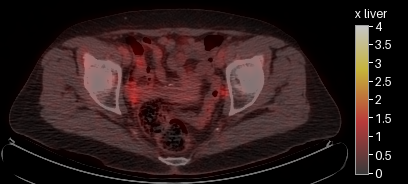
FDG PET/CT, transverse slice; fused image.
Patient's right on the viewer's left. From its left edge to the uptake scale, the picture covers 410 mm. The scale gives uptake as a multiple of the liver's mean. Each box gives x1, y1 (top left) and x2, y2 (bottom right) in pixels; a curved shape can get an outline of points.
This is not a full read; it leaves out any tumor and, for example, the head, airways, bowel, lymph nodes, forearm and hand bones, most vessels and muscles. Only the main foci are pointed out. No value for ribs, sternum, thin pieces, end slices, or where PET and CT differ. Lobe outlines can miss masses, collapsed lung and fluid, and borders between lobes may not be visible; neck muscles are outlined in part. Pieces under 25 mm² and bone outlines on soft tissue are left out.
The slice passes through the pelvis.
[{"structure": "left external iliac or femoral artery", "location": "x1=219 y1=49 x2=225 y2=54"}, {"structure": "right external iliac or femoral artery", "location": "x1=118 y1=47 x2=125 y2=53"}, {"structure": "left external iliac or femoral vein", "location": "x1=214 y1=54 x2=222 y2=67"}, {"structure": "right external iliac or femoral vein", "location": "x1=123 y1=51 x2=130 y2=65"}, {"structure": "left gluteus maximus", "location": "outline 303,103 306,108 305,118 291,128 257,137 218,153 202,152 202,148 211,140 239,123", "uptake": "mean uptake 0.3 times the liver's"}, {"structure": "right gluteus maximus", "location": "outline 44,100 63,109 94,114 104,119 148,146 153,151 153,156 119,149 53,125 44,115", "uptake": "mean uptake 0.3 times the liver's"}, {"structure": "left gluteus medius", "location": "x1=268 y1=63 x2=303 y2=111", "uptake": "mean uptake 0.3 times the liver's"}, {"structure": "right gluteus medius", "location": "x1=42 y1=63 x2=75 y2=108", "uptake": "mean uptake 0.3 times the liver's"}, {"structure": "left gluteus minimus", "location": "x1=256 y1=58 x2=285 y2=105", "uptake": "mean uptake 0.3 times the liver's"}, {"structure": "right gluteus minimus", "location": "outline 67,59 90,96 91,102 81,97 67,81 64,70", "uptake": "mean uptake 0.3 times the liver's"}, {"structure": "left iliopsoas", "location": "x1=226 y1=37 x2=273 y2=58", "uptake": "mean uptake 0.3 times the liver's"}, {"structure": "right iliopsoas", "location": "x1=76 y1=38 x2=120 y2=61", "uptake": "mean uptake 0.4 times the liver's"}, {"structure": "left ilium and acetabulum", "location": "x1=226 y1=55 x2=263 y2=114", "uptake": "mean uptake 0.3 times the liver's"}, {"structure": "right ilium and acetabulum", "location": "x1=84 y1=53 x2=121 y2=113", "uptake": "mean uptake 0.4 times the liver's"}, {"structure": "coccyx or lowest sacrum", "location": "x1=159 y1=158 x2=188 y2=165"}]